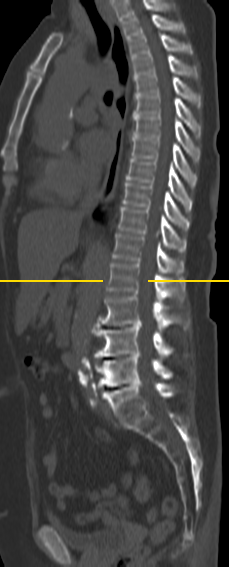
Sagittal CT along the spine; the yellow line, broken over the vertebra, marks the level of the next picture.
Level: L1.
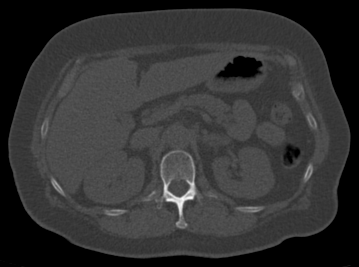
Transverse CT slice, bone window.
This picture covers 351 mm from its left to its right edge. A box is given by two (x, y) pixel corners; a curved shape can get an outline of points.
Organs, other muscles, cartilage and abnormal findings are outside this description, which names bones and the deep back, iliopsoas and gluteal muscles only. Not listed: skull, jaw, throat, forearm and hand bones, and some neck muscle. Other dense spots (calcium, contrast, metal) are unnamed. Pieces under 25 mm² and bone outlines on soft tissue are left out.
L1 at (155, 150)-(202, 228). Left rib 9: (292, 87)-(303, 99). The left rib 10 is at (306, 114)-(316, 128). Left rib 11 at (304, 163)-(313, 180). The left rib 12 is at (237, 206)-(263, 212). Right rib 10: (41, 118)-(48, 136). The right rib 11 is at (50, 177)-(63, 194). Right rib 12: (104, 209)-(125, 215). Left paraspinal muscles: (187, 200)-(246, 233). The right paraspinal muscles are at (106, 206)-(176, 234). Left psoas muscle at (201, 177)-(205, 183).